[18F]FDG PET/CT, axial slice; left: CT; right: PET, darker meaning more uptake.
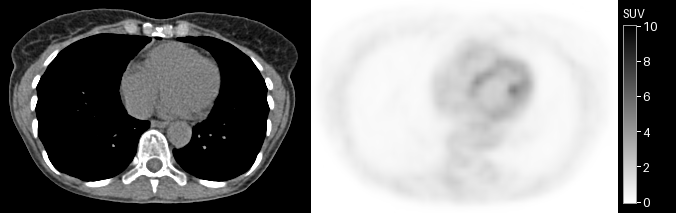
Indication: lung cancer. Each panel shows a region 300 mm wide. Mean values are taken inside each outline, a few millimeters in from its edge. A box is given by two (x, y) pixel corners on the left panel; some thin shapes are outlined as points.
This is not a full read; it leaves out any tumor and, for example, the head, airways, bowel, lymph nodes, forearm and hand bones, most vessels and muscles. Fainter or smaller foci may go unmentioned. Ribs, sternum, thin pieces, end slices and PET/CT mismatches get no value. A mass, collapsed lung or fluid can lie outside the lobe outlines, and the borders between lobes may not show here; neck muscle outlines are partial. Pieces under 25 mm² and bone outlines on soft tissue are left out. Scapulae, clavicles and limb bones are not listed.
Chest.
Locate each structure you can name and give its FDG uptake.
Anatomy and uptake:
- Left lower lobe: (174, 85)-(268, 179); SUVmean about 0.4
- Right lower lobe: (37, 62)-(148, 180); SUVmean about 0.3
- Right middle lobe: (53, 34)-(149, 90); SUVmean about 0.3
- Left upper lobe: outline (184, 37) (209, 37) (228, 43) (251, 60) (265, 84) (238, 88) (218, 98) (223, 88) (219, 63) (206, 48) (181, 41); SUVmean about 0.3
- Myocardium: outline (198, 57) (214, 60) (219, 65) (222, 88) (213, 107) (202, 116) (190, 116) (187, 112) (202, 108) (214, 91) (214, 69) (206, 64) (197, 65) (175, 79) (166, 94) (161, 86) (175, 68); peak SUV 4.2 in this picture
- Left atrium: (161, 95)-(186, 113)
- Right atrium: (120, 66)-(159, 116); SUVmean about 1.8
- Left ventricle: (167, 65)-(214, 111); SUVmean about 2.6
- Right ventricle: (143, 42)-(200, 87); SUVmean about 2.0
- Aorta: (167, 122)-(191, 147); SUVmean about 1.9
- Inferior vena cava: (129, 111)-(151, 118)
- Left deep back muscles: (158, 179)-(203, 198); SUVmean about 0.9
- Right deep back muscles: (115, 179)-(151, 196); SUVmean about 1.4
- Sternum: (153, 28)-(167, 36)
- Vertebrae (parts of two levels): (122, 131)-(186, 184) and (150, 180)-(157, 190); SUVmean about 1.5
- Right ribs: (44, 52)-(57, 65) and (32, 75)-(39, 88) and (30, 97)-(37, 110) and (33, 120)-(37, 138) and (43, 151)-(59, 175) and (87, 179)-(111, 185)
- Left ribs: (252, 59)-(262, 70) and (266, 79)-(271, 88) and (267, 95)-(273, 108) and (267, 120)-(270, 134) and (246, 154)-(260, 175) and (199, 180)-(223, 187)